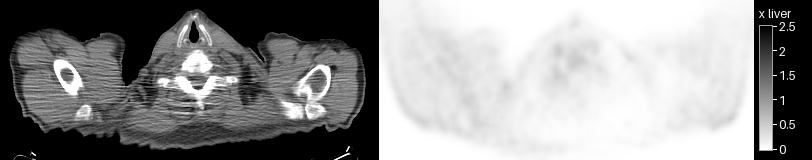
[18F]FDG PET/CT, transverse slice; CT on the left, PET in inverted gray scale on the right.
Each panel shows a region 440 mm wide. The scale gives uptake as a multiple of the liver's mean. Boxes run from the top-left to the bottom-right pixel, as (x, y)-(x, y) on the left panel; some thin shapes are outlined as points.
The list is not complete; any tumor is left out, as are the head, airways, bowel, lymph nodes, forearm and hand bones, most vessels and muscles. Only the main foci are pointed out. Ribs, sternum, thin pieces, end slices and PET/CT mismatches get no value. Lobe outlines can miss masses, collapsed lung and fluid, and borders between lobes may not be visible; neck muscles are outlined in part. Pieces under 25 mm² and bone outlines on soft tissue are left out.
Lower neck and top of the chest.
| Structure | Location | Uptake |
|---|---|---|
| left deep back muscles | (206, 92)-(223, 118) | mean uptake 0.1 times the liver's |
| right deep back muscles | (169, 92)-(191, 117) | mean uptake 0.1 times the liver's |
| left clavicle | (284, 103)-(302, 116) | - |
| left humerus | (295, 65)-(330, 101) | mean uptake 0.1 times the liver's |
| right humerus | (54, 60)-(82, 95) | mean uptake 0.3 times the liver's |
| left scapula | (304, 102)-(323, 116) | - |
| right scapula | (77, 106)-(88, 115) | - |
| vertebrae (parts of two levels) | (182, 54)-(212, 71) and outline (211, 76) (226, 77) (229, 85) (212, 88) (199, 100) (201, 105) (191, 92) (164, 86) (167, 80) (183, 77) (198, 91) | mean uptake 0.4 times the liver's |
| right rib | (157, 78)-(170, 84) | - |
| left rib | (225, 76)-(237, 82) | - |